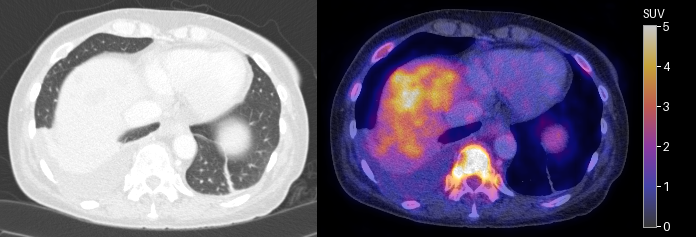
[18F]FDG PET/CT, axial view (lung window); CT on the left, PET fused with CT on the right.
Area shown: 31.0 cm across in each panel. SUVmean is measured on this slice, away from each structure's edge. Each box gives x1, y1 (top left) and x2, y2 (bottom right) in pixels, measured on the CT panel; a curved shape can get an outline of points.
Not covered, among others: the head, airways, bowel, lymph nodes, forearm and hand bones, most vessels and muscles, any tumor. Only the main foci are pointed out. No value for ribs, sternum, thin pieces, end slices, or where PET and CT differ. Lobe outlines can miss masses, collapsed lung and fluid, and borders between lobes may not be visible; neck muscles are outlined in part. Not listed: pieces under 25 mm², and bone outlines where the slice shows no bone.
Level of the lung bases and upper abdomen.
[{"structure": "liver", "location": "x1=57 y1=57 x2=145 y2=162", "uptake": "SUVmean 3.1"}, {"structure": "left lower lobe", "location": "x1=186 y1=102 x2=281 y2=196", "uptake": "SUVmean 0.5, well below the liver"}, {"structure": "right lower lobe", "location": "x1=34 y1=73 x2=67 y2=130 and x1=120 y1=123 x2=158 y2=142"}, {"structure": "right middle lobe", "location": "outline 99,33 150,37 151,41 136,52 97,53 68,72 46,75 51,66 64,59 75,46", "uptake": "SUVmean 0.4, well below the liver"}, {"structure": "left upper lobe", "location": "x1=243 y1=57 x2=281 y2=105", "uptake": "SUVmean 0.4, well below the liver"}, {"structure": "spleen", "location": "x1=225 y1=134 x2=241 y2=147"}, {"structure": "myocardium", "location": "x1=189 y1=51 x2=247 y2=113", "uptake": "SUVmean 1.2, well below the liver"}, {"structure": "left ventricle", "location": "x1=211 y1=56 x2=241 y2=92", "uptake": "SUVmean 1.1, well below the liver"}, {"structure": "right ventricle", "location": "x1=149 y1=48 x2=219 y2=92", "uptake": "SUVmean 1.2, well below the liver"}, {"structure": "aorta", "location": "x1=172 y1=134 x2=194 y2=158", "uptake": "SUVmean 1.2, well below the liver"}, {"structure": "inferior vena cava", "location": "x1=123 y1=100 x2=161 y2=125", "uptake": "SUVmean 1.5, below the liver"}, {"structure": "left deep back muscles", "location": "x1=159 y1=199 x2=210 y2=218", "uptake": "SUVmean 0.7"}, {"structure": "right deep back muscles", "location": "x1=106 y1=197 x2=148 y2=216", "uptake": "SUVmean 0.8"}, {"structure": "vertebrae (parts of two levels)", "location": "x1=129 y1=145 x2=175 y2=201 and x1=149 y1=204 x2=155 y2=217"}, {"structure": "right ribs", "location": "x1=51 y1=43 x2=71 y2=61 and x1=31 y1=83 x2=39 y2=99 and x1=29 y1=120 x2=34 y2=136 and x1=40 y1=160 x2=54 y2=181 and x1=125 y1=175 x2=133 y2=189 and x1=80 y1=200 x2=98 y2=207"}, {"structure": "left ribs", "location": "x1=254 y1=54 x2=268 y2=70 and x1=277 y1=85 x2=285 y2=99 and x1=280 y1=119 x2=285 y2=132 and x1=268 y1=153 x2=276 y2=170 and x1=172 y1=175 x2=191 y2=195 and x1=222 y1=194 x2=248 y2=206"}]
There is a focus of increased uptake in the spine (peak above SUV 5, the top of the scale), at x1=133 y1=149 x2=165 y2=177.